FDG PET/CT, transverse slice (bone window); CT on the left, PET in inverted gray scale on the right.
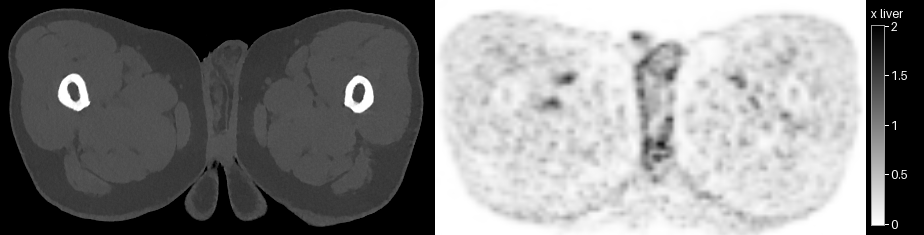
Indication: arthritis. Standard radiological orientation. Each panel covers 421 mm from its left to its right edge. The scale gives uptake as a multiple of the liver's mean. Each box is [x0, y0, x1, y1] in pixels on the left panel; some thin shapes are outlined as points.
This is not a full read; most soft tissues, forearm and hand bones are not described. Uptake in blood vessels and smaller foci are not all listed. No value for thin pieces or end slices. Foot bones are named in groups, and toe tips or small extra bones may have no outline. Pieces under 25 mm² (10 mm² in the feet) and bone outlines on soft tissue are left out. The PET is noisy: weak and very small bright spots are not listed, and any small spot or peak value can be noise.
Thighs.
The left femur is at [345, 73, 374, 113], mean uptake 0.2 times the liver's. Right femur [57, 71, 89, 110]: mean uptake 0.2 times the liver's.
A focus of increased uptake lies between the thighs, at [207, 116, 238, 170]; peak uptake 1.8 times the liver's mean. There is a focus of increased uptake in the right thigh (peak uptake 1.6 times the liver's mean), at [122, 73, 139, 83]. There is a focus of increased uptake between the thighs (peak uptake 1.5 times the liver's mean), at [197, 33, 209, 40]. Increased uptake between the thighs covers [200, 44, 241, 101] (peak uptake 1.5 times the liver's mean). A focus of increased uptake lies in the right thigh, at [107, 98, 124, 108]; peak uptake 1.4 times the liver's mean. A blood vessel, other physiologic uptake, inflammation or a lesion can look like this.